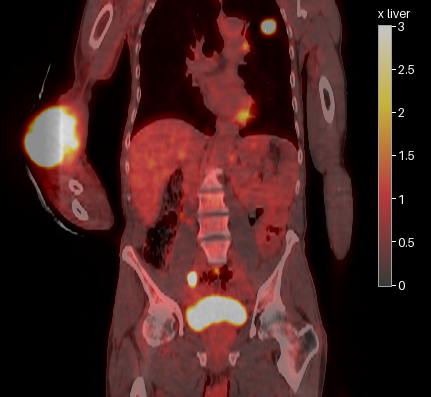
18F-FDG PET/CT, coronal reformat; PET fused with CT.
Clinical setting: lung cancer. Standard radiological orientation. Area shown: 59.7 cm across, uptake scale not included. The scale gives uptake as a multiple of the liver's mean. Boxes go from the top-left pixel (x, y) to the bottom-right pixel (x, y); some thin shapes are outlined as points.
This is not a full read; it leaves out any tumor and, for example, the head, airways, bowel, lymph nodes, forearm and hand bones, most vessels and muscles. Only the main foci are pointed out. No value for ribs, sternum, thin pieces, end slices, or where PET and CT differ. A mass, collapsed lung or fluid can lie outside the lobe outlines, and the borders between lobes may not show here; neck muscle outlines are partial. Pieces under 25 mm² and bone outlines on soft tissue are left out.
The plane lies in the middle of the trunk.
[{"structure": "urinary bladder", "location": "(187, 300) to (245, 330)", "uptake": "peak above 3 times the liver's mean, the top of the scale"}, {"structure": "liver", "location": "(130, 119) to (199, 224)", "uptake": "here 1.0 times the whole liver's mean"}, {"structure": "left lower lobe", "location": "(240, 63) to (297, 146)", "uptake": "mean uptake 0.2 times the liver's"}, {"structure": "right lower lobe", "location": "(132, 88) to (215, 133)", "uptake": "mean uptake 0.2 times the liver's"}, {"structure": "right middle lobe", "location": "(140, 59) to (196, 96)", "uptake": "mean uptake 0.2 times the liver's"}, {"structure": "left upper lobe", "location": "(223, 0) to (288, 87)", "uptake": "mean uptake 0.2 times the liver's"}, {"structure": "right upper lobe", "location": "(139, 0) to (219, 65)", "uptake": "mean uptake 0.2 times the liver's"}, {"structure": "pancreas", "location": "(236, 166) to (248, 180)"}, {"structure": "spleen", "location": "(279, 147) to (294, 196)", "uptake": "mean uptake 0.6 times the liver's"}, {"structure": "stomach", "location": "(238, 138) to (268, 162)", "uptake": "mean uptake 0.8 times the liver's"}, {"structure": "myocardium", "location": "(240, 109) to (248, 121)", "uptake": "peak uptake 2.1 times the liver's mean"}, {"structure": "left atrium", "location": "(206, 72) to (245, 112)", "uptake": "mean uptake 0.7 times the liver's"}, {"structure": "right atrium", "location": "(204, 100) to (210, 108)"}, {"structure": "aorta", "location": "(210, 125) to (236, 162) and (222, 19) to (242, 37)", "uptake": "mean uptake 0.7 times the liver's"}, {"structure": "left iliac artery", "location": "(244, 275) to (247, 280)"}, {"structure": "right iliac artery", "location": "(190, 263) to (197, 274) and (185, 284) to (187, 290)"}, {"structure": "left iliac vein", "location": "(228, 250) to (248, 299)", "uptake": "mean uptake 0.7 times the liver's"}, {"structure": "right iliac vein", "location": "(195, 250) to (204, 262)"}, {"structure": "right external iliac vein", "location": "(181, 291) to (186, 302)"}, {"structure": "inferior vena cava", "location": "(182, 134) to (203, 190)", "uptake": "mean uptake 0.8 times the liver's"}, {"structure": "pulmonary artery", "location": "(225, 41) to (241, 58) and (192, 63) to (215, 71)", "uptake": "mean uptake 0.6 times the liver's"}, {"structure": "left gluteus medius", "location": "(287, 244) to (314, 321)", "uptake": "mean uptake 0.3 times the liver's"}, {"structure": "right gluteus medius", "location": "(114, 275) to (130, 324)", "uptake": "mean uptake 0.3 times the liver's"}, {"structure": "left gluteus minimus", "location": "(281, 269) to (300, 321)", "uptake": "mean uptake 0.4 times the liver's"}, {"structure": "right gluteus minimus", "location": "(129, 266) to (144, 318)", "uptake": "mean uptake 0.4 times the liver's"}, {"structure": "left iliopsoas", "location": "outline (227, 194) (232, 194) (233, 199) (236, 200) (241, 209) (242, 215) (245, 216) (257, 250) (257, 265) (261, 266) (262, 263) (267, 263) (268, 259) (271, 259) (276, 253) (280, 253) (280, 258) (273, 271) (268, 275) (267, 280) (260, 284) (260, 287) (254, 287) (240, 259) (235, 255) (233, 231) (230, 224) (231, 209) (226, 202)", "uptake": "mean uptake 0.3 times the liver's"}, {"structure": "right iliopsoas", "location": "outline (187, 206) (196, 228) (195, 249) (191, 259) (190, 271) (180, 291) (180, 296) (178, 299) (168, 299) (163, 291) (157, 287) (155, 281) (151, 280) (150, 275) (143, 268) (143, 263) (146, 266) (150, 266) (151, 269) (157, 269) (158, 272) (166, 271) (176, 234) (186, 215) and (144, 350) to (153, 365)", "uptake": "mean uptake 0.4 times the liver's"}, {"structure": "left ilium and acetabulum", "location": "outline (287, 231) (293, 231) (298, 240) (292, 244) (292, 249) (286, 256) (281, 269) (279, 296) (280, 302) (284, 306) (284, 312) (269, 312) (263, 318) (257, 318) (254, 325) (256, 333) (254, 337) (250, 337) (252, 316) (257, 302) (258, 291) (262, 284) (273, 274) (281, 256) (284, 255)", "uptake": "mean uptake 0.6 times the liver's"}, {"structure": "left inferior pubic (ischiopubic) ramus", "location": "(228, 350) to (239, 365)"}, {"structure": "left acetabulum", "location": "(258, 331) to (262, 337)"}, {"structure": "right ilium and acetabulum", "location": "outline (125, 247) (132, 247) (132, 252) (136, 256) (137, 262) (144, 269) (150, 280) (156, 284) (156, 287) (164, 297) (173, 300) (180, 309) (182, 333) (179, 333) (177, 322) (172, 321) (167, 315) (151, 315) (148, 312) (150, 308) (148, 294) (136, 269) (123, 258) (122, 253)", "uptake": "mean uptake 0.8 times the liver's"}, {"structure": "right inferior pubic (ischiopubic) ramus", "location": "(197, 353) to (205, 365)"}, {"structure": "left femur", "location": "(260, 309) to (318, 393)", "uptake": "mean uptake 0.3 times the liver's"}, {"structure": "right femur", "location": "(143, 313) to (174, 346) and (130, 375) to (145, 396)", "uptake": "mean uptake 0.4 times the liver's"}, {"structure": "left humerus", "location": "(319, 78) to (334, 121)", "uptake": "mean uptake 0.2 times the liver's"}, {"structure": "right humerus", "location": "(90, 3) to (112, 49)", "uptake": "mean uptake 0.5 times the liver's"}, {"structure": "left scapula", "location": "(297, 0) to (305, 18)"}, {"structure": "vertebrae (parts of four levels)", "location": "(199, 169) to (221, 190) and (198, 191) to (227, 215) and (198, 216) to (229, 237) and (199, 238) to (230, 262)", "uptake": "mean uptake 0.9 times the liver's"}, {"structure": "right ribs", "location": "(147, 3) to (153, 12) and (139, 25) to (143, 33) and (136, 44) to (139, 55) and (136, 66) to (139, 77) and (137, 88) to (140, 102) and (132, 109) to (136, 121) and (126, 134) to (129, 146) and (126, 163) to (128, 174)"}, {"structure": "left ribs", "location": "(281, 9) to (286, 21) and (287, 28) to (291, 37) and (289, 47) to (292, 58) and (290, 75) to (294, 87) and (292, 97) to (297, 112) and (295, 122) to (298, 137) and (298, 150) to (301, 162) and (295, 181) to (298, 193)"}]
An area of increased uptake lies at the level of the lower chest or upper abdomen, 26 cm right of the midline, covering (25, 106) to (78, 165); peak above 3 times the liver's mean, the top of the scale. There is a focus of increased uptake in the left lung field, in or next to the left upper lobe (peak above 3 times the liver's mean, the top of the scale), at (260, 19) to (275, 33). Focal uptake in the chest, left of the midline, next to the left upper lobe and the pulmonary artery, at (244, 44) to (247, 49): peak uptake 1.8 times the liver's mean.
There is increased uptake outside the named organs at (187, 272) to (196, 287) (peak above 3 times the liver's mean, the top of the scale).